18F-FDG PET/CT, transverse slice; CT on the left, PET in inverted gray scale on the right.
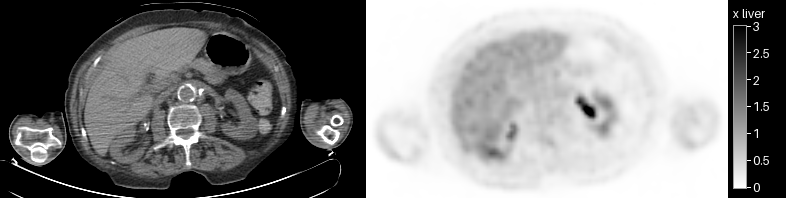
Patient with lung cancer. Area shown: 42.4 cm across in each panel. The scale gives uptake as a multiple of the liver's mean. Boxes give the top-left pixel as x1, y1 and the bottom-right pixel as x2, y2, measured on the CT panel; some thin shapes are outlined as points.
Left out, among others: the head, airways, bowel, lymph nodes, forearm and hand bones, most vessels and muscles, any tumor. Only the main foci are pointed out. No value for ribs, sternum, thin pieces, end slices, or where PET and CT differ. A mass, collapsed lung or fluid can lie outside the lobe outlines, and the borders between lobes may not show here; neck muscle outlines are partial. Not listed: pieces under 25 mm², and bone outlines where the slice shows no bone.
Abdomen.
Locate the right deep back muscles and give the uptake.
At x1=134 y1=151 x2=184 y2=175; mean uptake 0.4 times the liver's.
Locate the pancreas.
Outline 198,59 202,59 205,61 206,74 211,79 212,82 209,82 207,80 206,75 199,69 192,67 188,69 182,69 184,69 185,68 184,66 186,66 187,64 193,63 195,60.
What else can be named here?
Vertebra: outline 183,105 196,107 200,115 197,131 203,135 188,148 189,164 186,163 185,149 180,143 154,148 171,134 167,121 170,109; mean uptake 0.7 times the liver's
Liver: x1=84 y1=28 x2=206 y2=155; mean uptake on this slice 1.0 times the whole liver's mean
Right kidney: x1=110 y1=125 x2=143 y2=163; mean uptake 1.3 times the liver's
Left psoas: x1=201 y1=106 x2=214 y2=132
Portal and splenic vein: x1=144 y1=79 x2=162 y2=90
Left kidney: x1=221 y1=91 x2=255 y2=138; mean uptake 0.9 times the liver's
Right humerus: x1=15 y1=127 x2=59 y2=149; mean uptake 0.2 times the liver's
Right psoas: x1=152 y1=111 x2=164 y2=138; mean uptake 0.5 times the liver's
Stomach: x1=204 y1=33 x2=249 y2=82; mean uptake 0.3 times the liver's
Left deep back muscles: x1=192 y1=144 x2=239 y2=170; mean uptake 0.3 times the liver's
Inferior vena cava: x1=156 y1=91 x2=167 y2=101
Aorta: x1=177 y1=83 x2=196 y2=101; mean uptake 0.7 times the liver's
Increased uptake in or close to the left kidney lies at x1=212 y1=99 x2=228 y2=117; peak over 3 x liver, where the scale ends.